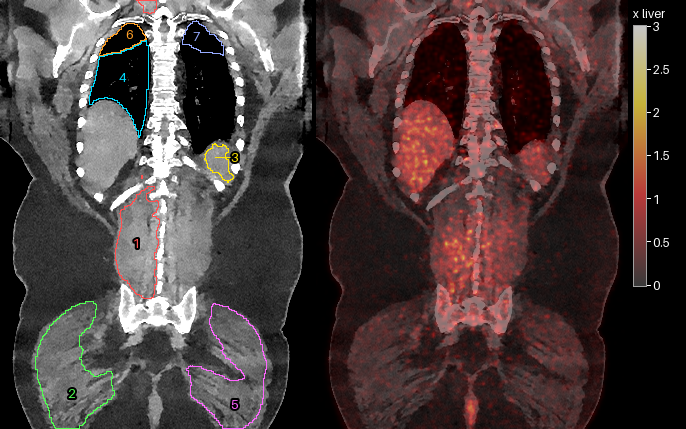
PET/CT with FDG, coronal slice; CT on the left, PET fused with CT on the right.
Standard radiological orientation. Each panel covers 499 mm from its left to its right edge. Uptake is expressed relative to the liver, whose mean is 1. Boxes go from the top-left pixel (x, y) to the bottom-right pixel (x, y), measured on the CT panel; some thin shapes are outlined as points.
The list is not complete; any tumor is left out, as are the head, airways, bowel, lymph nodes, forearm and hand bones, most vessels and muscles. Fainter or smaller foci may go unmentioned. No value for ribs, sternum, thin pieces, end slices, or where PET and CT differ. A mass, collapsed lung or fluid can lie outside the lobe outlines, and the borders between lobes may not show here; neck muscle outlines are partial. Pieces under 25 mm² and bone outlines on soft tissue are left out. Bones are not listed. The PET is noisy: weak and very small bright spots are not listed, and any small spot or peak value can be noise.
The plane lies in the back part of the trunk.
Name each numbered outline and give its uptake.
1: right deep back muscles, mean uptake 0.7 times the liver's
2: right gluteus maximus, mean uptake 0.2 times the liver's
3: spleen, mean uptake 0.7 times the liver's
4: right lower lobe, mean uptake 0.3 times the liver's
5: left gluteus maximus, mean uptake 0.2 times the liver's
6: right upper lobe, mean uptake 0.3 times the liver's
7: left upper lobe, mean uptake 0.2 times the liver's
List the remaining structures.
Liver: (83, 100) to (137, 187); mean uptake on this slice 1.0 times the whole liver's mean
Left lower lobe: (180, 45) to (235, 150); mean uptake 0.2 times the liver's
Left deep back muscles: (164, 168) to (209, 302) and (167, 0) to (185, 12); mean uptake 0.5 times the liver's